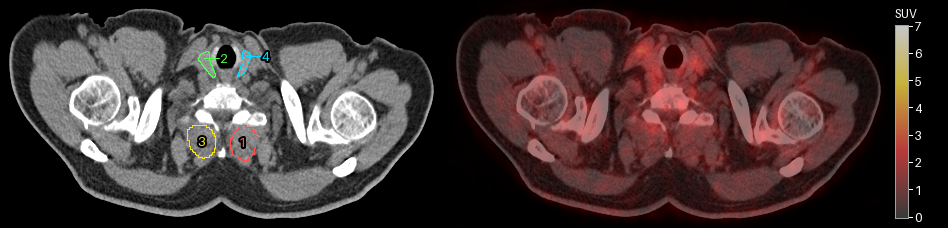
FDG PET/CT, axial slice; left: CT; right: fused PET/CT.
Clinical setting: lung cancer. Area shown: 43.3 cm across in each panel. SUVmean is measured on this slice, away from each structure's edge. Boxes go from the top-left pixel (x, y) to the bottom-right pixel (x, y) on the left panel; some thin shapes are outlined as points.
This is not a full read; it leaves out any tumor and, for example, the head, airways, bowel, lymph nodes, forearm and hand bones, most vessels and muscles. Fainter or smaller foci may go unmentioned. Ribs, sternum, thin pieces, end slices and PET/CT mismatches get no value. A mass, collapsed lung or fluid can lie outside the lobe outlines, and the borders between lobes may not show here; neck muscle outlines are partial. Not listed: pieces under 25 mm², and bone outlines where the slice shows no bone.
Lower neck.
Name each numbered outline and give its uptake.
1: left deep back muscles (part), SUVmean 1.2
2: right thyroid lobe
3: right deep back muscles (part), SUVmean 1.3
4: left thyroid lobe
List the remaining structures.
Left clavicle: (281, 80) to (307, 142); SUVmean 0.6
Right clavicle: (131, 89) to (160, 142); SUVmean 1.3
Left humerus: (331, 92) to (376, 141); SUVmean 0.8
Right humerus: (70, 75) to (120, 126); SUVmean 0.9
Left scapula: (306, 108) to (350, 144) and (333, 158) to (356, 176); SUVmean 1.5
Right scapula: (100, 98) to (139, 137) and (80, 140) to (106, 161); SUVmean 1.1
Vertebrae (parts of two levels): (204, 87) to (241, 108) and (244, 99) to (252, 104) and (196, 110) to (217, 129) and (238, 112) to (264, 124) and (233, 115) to (244, 121) and (219, 149) to (224, 155); SUVmean 1.9